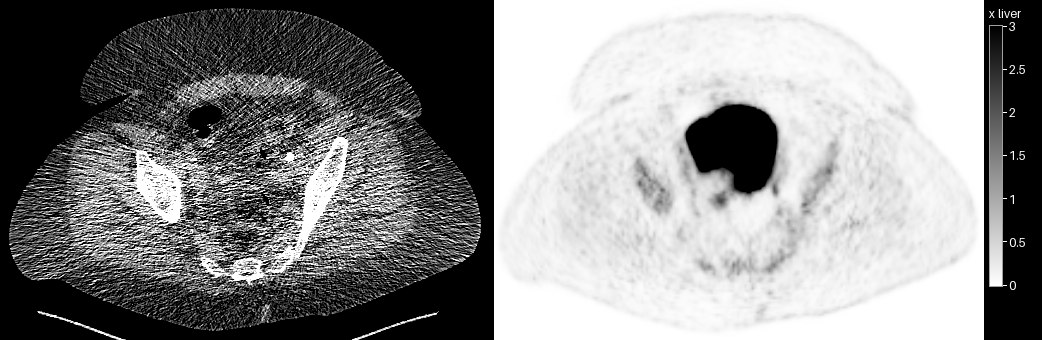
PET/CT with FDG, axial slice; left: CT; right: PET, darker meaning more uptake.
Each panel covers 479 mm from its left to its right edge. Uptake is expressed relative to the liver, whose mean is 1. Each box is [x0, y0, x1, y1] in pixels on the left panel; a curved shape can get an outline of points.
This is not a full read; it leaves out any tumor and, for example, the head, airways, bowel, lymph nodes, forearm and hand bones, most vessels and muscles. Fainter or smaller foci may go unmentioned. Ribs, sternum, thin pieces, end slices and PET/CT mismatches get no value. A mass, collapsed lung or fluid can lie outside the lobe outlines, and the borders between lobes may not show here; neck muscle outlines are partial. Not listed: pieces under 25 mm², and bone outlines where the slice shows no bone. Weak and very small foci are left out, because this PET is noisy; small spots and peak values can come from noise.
Pelvis.
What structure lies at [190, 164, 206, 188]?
Right external iliac vein.
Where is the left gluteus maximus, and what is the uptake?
At [296, 214, 411, 276]; mean uptake 0.3 times the liver's.
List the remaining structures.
Right gluteus medius: [70, 150, 121, 222]; mean uptake 0.4 times the liver's
Left external iliac vein: [276, 161, 292, 183]
Right external iliac artery: [182, 143, 196, 160]
Sacrum: [230, 258, 264, 282] and [267, 246, 296, 272] and [202, 258, 226, 276]; mean uptake 0.9 times the liver's
Left ilium: outline 338,137 343,137 347,143 343,175 297,255 308,178; mean uptake 0.8 times the liver's
Left iliopsoas: [293, 112, 347, 177]; mean uptake 0.2 times the liver's
Right gluteus minimus: [110, 152, 152, 214]; mean uptake 0.3 times the liver's
Right gluteus maximus: [73, 214, 206, 290]; mean uptake 0.3 times the liver's
Left external iliac artery: [285, 150, 293, 162]
Right iliopsoas: [130, 127, 183, 173]; mean uptake 0.2 times the liver's
Right ilium and acetabulum: [136, 150, 181, 222]; mean uptake 0.9 times the liver's
Left gluteus minimus: [338, 132, 371, 196]; mean uptake 0.3 times the liver's
Left gluteus medius: [331, 130, 404, 223]; mean uptake 0.3 times the liver's
There is also increased uptake at [191, 104, 283, 193] (peak above 3 times the liver's mean, the top of the scale).